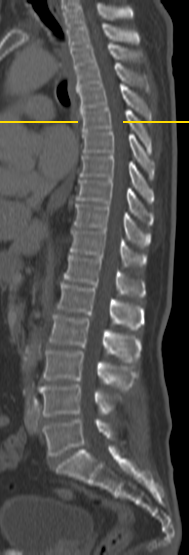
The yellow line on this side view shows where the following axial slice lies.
The line runs through the body of T6.
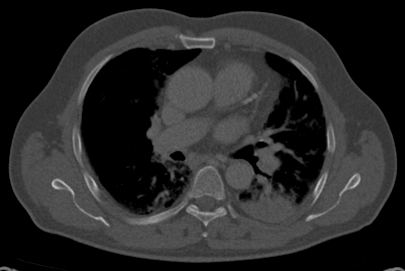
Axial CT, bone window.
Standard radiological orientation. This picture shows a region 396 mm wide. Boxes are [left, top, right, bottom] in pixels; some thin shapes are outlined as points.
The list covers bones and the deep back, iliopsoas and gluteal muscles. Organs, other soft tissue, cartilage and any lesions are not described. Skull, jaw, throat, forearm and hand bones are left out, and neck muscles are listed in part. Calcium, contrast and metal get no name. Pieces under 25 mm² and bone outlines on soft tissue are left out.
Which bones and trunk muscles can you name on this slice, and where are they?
The T6 vertebra is at [190, 166, 223, 199] and [186, 206, 226, 225]. Left rib 4: [292, 60, 317, 89]. Left rib 5: [327, 126, 334, 152]. The left rib 6 is at [311, 173, 326, 205]. The left rib 7 is at [227, 202, 236, 214]. The right rib 4 is at [78, 55, 111, 103]. Right rib 5 at [72, 129, 82, 165]. Right rib 6 at [84, 173, 99, 200]. Right rib 7 at outline 188,192 190,197 187,203 173,215 160,221 134,222 134,220 145,220 176,207 185,199. The sternum is at [181, 36, 215, 48]. Left scapula: outline 355,173 360,177 355,187 346,190 338,202 325,213 309,220 306,219 309,215 321,213 334,205 340,192. Right scapula at outline 56,178 62,180 71,188 76,203 82,209 94,216 102,217 108,225 80,210 69,191 54,188 51,182. The left paraspinal muscles are at [210, 218, 243, 240]. Right paraspinal muscles at [164, 217, 200, 239].